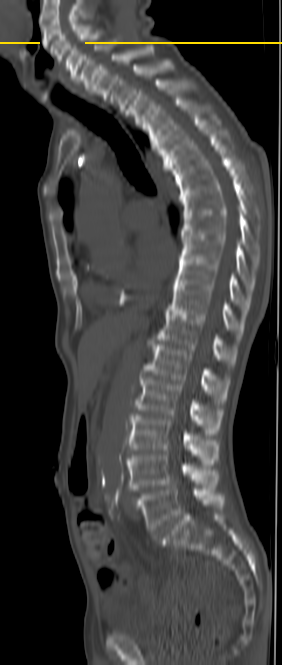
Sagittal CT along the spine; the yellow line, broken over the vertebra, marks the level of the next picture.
The line crosses the C4 vertebral body.
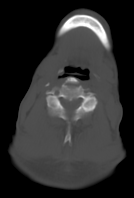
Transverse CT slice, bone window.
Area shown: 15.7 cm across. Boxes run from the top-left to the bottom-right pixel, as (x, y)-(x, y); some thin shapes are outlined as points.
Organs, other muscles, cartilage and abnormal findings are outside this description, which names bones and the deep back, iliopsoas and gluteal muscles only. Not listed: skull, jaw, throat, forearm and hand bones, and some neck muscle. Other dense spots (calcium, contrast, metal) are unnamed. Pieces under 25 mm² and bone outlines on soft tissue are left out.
Structures:
Part of C3: (66, 78)-(77, 82)
C4 vertebra: (47, 85)-(96, 110)
Part of C5: (47, 99)-(66, 121) and (72, 107)-(89, 120)
Part of C6: (64, 129)-(70, 143)